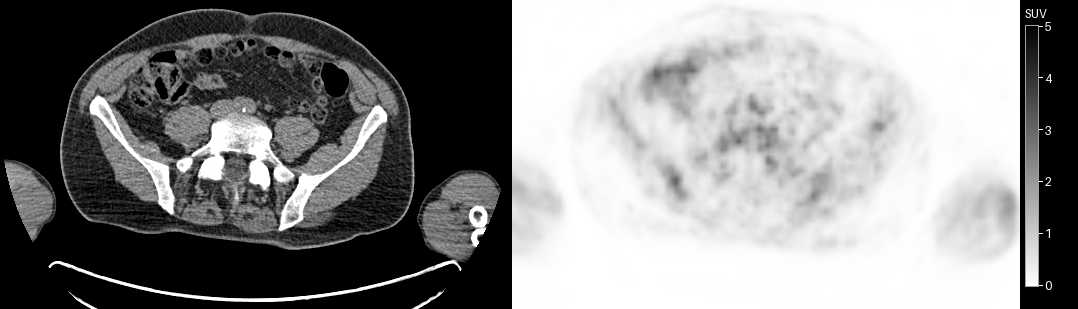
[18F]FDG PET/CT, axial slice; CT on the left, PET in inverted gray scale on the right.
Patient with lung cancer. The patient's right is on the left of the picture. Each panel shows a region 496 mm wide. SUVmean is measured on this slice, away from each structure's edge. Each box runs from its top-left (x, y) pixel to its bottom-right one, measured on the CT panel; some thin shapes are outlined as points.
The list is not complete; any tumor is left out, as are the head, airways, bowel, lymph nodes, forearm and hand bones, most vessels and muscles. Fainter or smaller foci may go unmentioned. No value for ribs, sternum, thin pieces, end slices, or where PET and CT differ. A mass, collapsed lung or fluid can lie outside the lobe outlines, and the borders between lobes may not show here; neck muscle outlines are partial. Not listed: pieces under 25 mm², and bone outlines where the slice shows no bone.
Pelvic level.
The left common iliac artery is at (243, 100) to (256, 113). Right common iliac artery: (232, 97) to (247, 109). The left deep back muscles are at (238, 193) to (276, 230), SUVmean 0.5. The right deep back muscles are at (180, 180) to (227, 222), SUVmean 0.5. Left gluteus maximus at (311, 216) to (331, 224). The left gluteus medius is at outline (377, 131) (382, 134) (382, 152) (370, 182) (339, 206) (311, 212) (309, 200) (315, 191) (353, 162), SUVmean 0.8. Right gluteus medius outline (97, 122) (105, 126) (120, 147) (150, 176) (154, 188) (150, 198) (138, 195) (115, 175) (95, 133): SUVmean 0.5. The left psoas is at (275, 117) to (316, 155), SUVmean 0.8. The left iliacus is at outline (357, 116) (364, 116) (364, 121) (350, 150) (322, 169) (304, 172) (304, 163) (324, 145) (337, 142) (349, 122), SUVmean 0.8. Right psoas, (166, 106) to (210, 142), SUVmean 0.8. Right iliacus outline (118, 117) (122, 117) (140, 139) (154, 143) (162, 151) (163, 158) (154, 158) (140, 152) (124, 135): SUVmean 0.6. Left ilium outline (375, 105) (387, 114) (385, 121) (377, 125) (350, 161) (314, 186) (303, 205) (302, 219) (280, 230) (281, 211) (297, 189) (300, 177) (325, 173) (344, 159) (357, 142) (361, 126): SUVmean 1.5. Right ilium outline (97, 96) (108, 103) (125, 138) (144, 157) (168, 168) (168, 185) (174, 197) (173, 213) (167, 212) (158, 202) (157, 186) (149, 171) (115, 138) (103, 120) (91, 112) (89, 106): SUVmean 1.6. The sacrum is at (274, 165) to (293, 182) and (177, 157) to (193, 172) and (255, 166) to (268, 181), SUVmean 1.5. The vertebra is at (193, 122) to (280, 164) and (204, 158) to (222, 178) and (251, 168) to (265, 186), SUVmean 1.8.